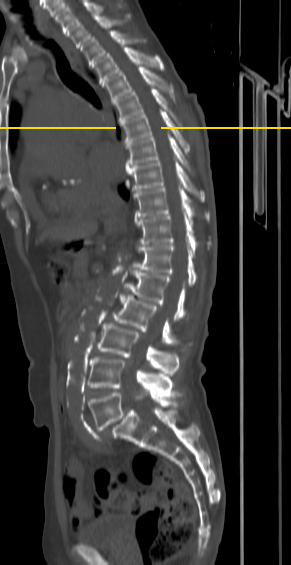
The yellow line on this side view shows where the following axial slice lies.
The line runs through the body of T7.
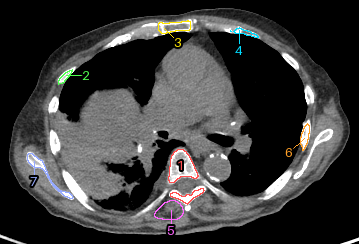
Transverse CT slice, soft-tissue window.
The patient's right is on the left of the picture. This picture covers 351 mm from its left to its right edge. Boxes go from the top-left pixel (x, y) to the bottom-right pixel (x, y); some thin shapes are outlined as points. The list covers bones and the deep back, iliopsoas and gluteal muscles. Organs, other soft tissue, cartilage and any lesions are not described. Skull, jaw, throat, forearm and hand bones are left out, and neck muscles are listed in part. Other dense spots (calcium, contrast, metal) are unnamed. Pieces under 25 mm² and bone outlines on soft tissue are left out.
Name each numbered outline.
1: T7 vertebra
2: right 4th rib
3: sternum
4: left 3rd rib
5: right deep back muscles
6: left 6th rib
7: right scapula
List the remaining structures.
Left 4th rib: (283, 55) to (298, 70)
Left 5th rib: (305, 88) to (313, 104)
Left 7th rib: (259, 174) to (288, 199)
Left 8th rib: (206, 181) to (220, 194)
Right 5th rib: (49, 98) to (57, 113)
Right 6th rib: (50, 132) to (59, 154)
Right 7th rib: (64, 173) to (93, 210)
Right 8th rib: (141, 196) to (162, 213)
Left scapula: outline (327, 129) (332, 131) (330, 137) (319, 142) (313, 148) (302, 173) (296, 178) (293, 177) (302, 168) (318, 134)
Left deep back muscles: (193, 196) to (231, 215)